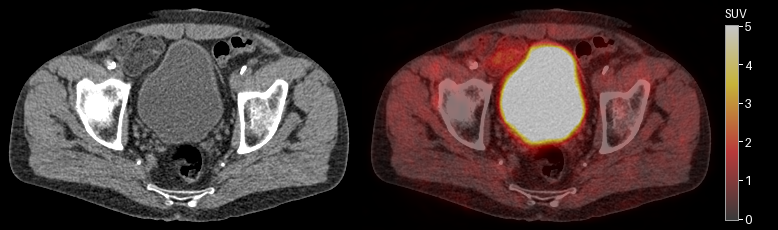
18F-FDG PET/CT, axial view; left: CT; right: fused PET/CT.
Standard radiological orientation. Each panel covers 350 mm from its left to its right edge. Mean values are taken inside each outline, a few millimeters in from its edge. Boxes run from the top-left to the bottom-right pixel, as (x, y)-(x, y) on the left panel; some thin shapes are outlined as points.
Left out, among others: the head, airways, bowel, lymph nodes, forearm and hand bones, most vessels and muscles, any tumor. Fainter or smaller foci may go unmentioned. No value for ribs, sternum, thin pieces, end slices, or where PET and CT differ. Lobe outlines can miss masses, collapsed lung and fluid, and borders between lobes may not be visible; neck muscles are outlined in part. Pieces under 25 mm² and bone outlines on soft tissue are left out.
Pelvic level.
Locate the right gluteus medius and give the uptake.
At (25, 88)-(69, 149); SUVmean 0.8.
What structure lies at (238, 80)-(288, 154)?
Left ilium and acetabulum, SUVmean 0.6.
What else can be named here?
Left gluteus medius: (284, 85)-(333, 152); SUVmean 0.8
Left iliopsoas: (245, 58)-(301, 89); SUVmean 0.9
Right external iliac or femoral vein: (114, 65)-(122, 77)
Right ilium and acetabulum: (75, 78)-(130, 149); SUVmean 0.5
Left external iliac or femoral artery: (240, 65)-(252, 75)
Right iliopsoas: (60, 58)-(112, 81); SUVmean 1.1
Right external iliac or femoral artery: (106, 61)-(115, 69)
Left gluteus maximus: (214, 147)-(327, 201); SUVmean 0.7
Right gluteus minimus: outline (54, 85) (61, 90) (65, 104) (87, 131) (89, 138) (74, 134) (57, 117) (51, 106); SUVmean 1.0
Urinary bladder: (138, 41)-(222, 137); peak above SUV 5, the top of the scale
Right gluteus maximus: outline (33, 139) (53, 150) (69, 151) (121, 168) (149, 191) (153, 201) (143, 203) (107, 187) (40, 174) (31, 161); SUVmean 0.6
Left gluteus minimus: outline (300, 82) (309, 85) (306, 107) (286, 138) (268, 146) (290, 110) (294, 88); SUVmean 0.7
Left external iliac or femoral vein: (230, 71)-(242, 87)
Sacrum: outline (149, 187) (172, 192) (200, 192) (208, 189) (213, 189) (213, 192) (201, 195) (196, 199) (194, 206) (189, 206) (185, 198) (182, 200) (172, 198) (171, 203) (168, 203) (164, 195)